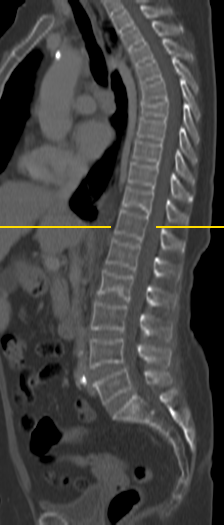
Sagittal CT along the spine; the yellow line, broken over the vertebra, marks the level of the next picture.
The line crosses the T12 vertebral body.
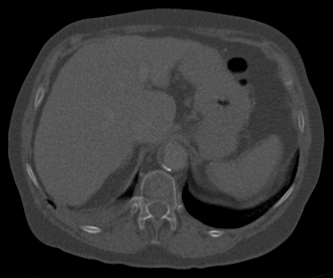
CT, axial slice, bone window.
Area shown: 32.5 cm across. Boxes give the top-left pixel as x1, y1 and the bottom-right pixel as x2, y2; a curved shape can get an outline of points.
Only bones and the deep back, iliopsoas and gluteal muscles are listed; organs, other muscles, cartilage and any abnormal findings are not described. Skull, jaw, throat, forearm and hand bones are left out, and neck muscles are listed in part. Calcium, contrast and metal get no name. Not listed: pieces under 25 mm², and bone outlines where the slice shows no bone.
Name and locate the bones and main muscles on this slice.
The T12 vertebra is at x1=138 y1=170 x2=175 y2=229. Left rib 9: x1=296 y1=110 x2=303 y2=131. The left rib 10 is at x1=275 y1=184 x2=294 y2=206. The left rib 11 is at x1=209 y1=230 x2=223 y2=236. Right rib 9: x1=35 y1=86 x2=43 y2=106. Right rib 10 at x1=25 y1=163 x2=37 y2=185. Right rib 11: x1=79 y1=226 x2=98 y2=233. Right rib 12 at x1=132 y1=198 x2=137 y2=210. The left paraspinal muscles are at x1=162 y1=224 x2=221 y2=254. The right paraspinal muscles are at x1=93 y1=223 x2=149 y2=249.